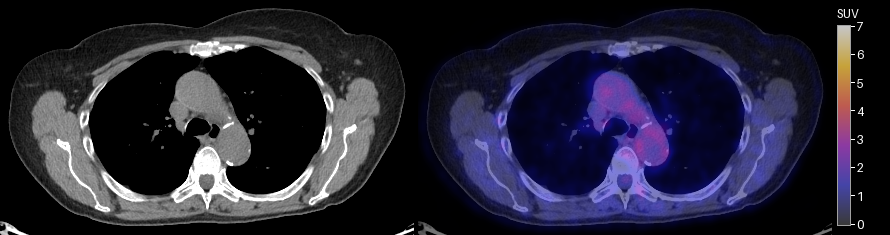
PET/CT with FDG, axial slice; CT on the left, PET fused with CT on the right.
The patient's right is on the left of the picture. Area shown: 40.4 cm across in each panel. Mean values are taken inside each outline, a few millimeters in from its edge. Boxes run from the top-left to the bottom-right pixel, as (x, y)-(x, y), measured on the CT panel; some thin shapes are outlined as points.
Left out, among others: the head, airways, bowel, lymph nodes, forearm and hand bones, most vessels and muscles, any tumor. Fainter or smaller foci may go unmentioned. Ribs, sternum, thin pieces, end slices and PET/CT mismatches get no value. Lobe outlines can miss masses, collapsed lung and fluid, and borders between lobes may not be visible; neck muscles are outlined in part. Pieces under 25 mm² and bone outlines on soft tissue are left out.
Thoracic level.
[{"structure": "left lower lobe", "location": "(227, 149)-(312, 193)", "uptake": "SUVmean 0.6"}, {"structure": "right lower lobe", "location": "outline (198, 143) (186, 177) (177, 187) (154, 194) (138, 193) (127, 187) (126, 184) (132, 181) (145, 180) (171, 166)", "uptake": "SUVmean 0.6"}, {"structure": "left upper lobe", "location": "(206, 48)-(325, 151)", "uptake": "SUVmean 0.5"}, {"structure": "right upper lobe", "location": "(89, 52)-(198, 183)", "uptake": "SUVmean 0.5"}, {"structure": "aorta", "location": "(176, 71)-(223, 113) and (218, 126)-(249, 165)", "uptake": "SUVmean 2.1"}, {"structure": "left deep back muscles", "location": "(212, 197)-(242, 212)", "uptake": "SUVmean 1.4"}, {"structure": "right deep back muscles", "location": "(171, 196)-(202, 212)", "uptake": "SUVmean 1.4"}, {"structure": "left scapula", "location": "outline (352, 125) (355, 125) (355, 128) (346, 135) (346, 152) (326, 186) (327, 194) (311, 203) (310, 199) (321, 191) (335, 169) (344, 150) (344, 130)"}, {"structure": "right scapula", "location": "outline (57, 140) (69, 144) (73, 171) (89, 187) (97, 201) (108, 208) (107, 211) (96, 208) (94, 197) (73, 175) (69, 167) (69, 155) (58, 144)"}, {"structure": "sternum", "location": "(190, 42)-(221, 56)"}, {"structure": "vertebrae (parts of two levels)", "location": "(194, 147)-(220, 172) and (174, 170)-(202, 202) and (210, 173)-(237, 200) and (202, 195)-(210, 206)"}, {"structure": "right ribs", "location": "(89, 84)-(103, 102) and (80, 112)-(88, 128) and (84, 138)-(92, 159) and (171, 169)-(193, 197) and outline (103, 174) (111, 177) (127, 190) (142, 196) (145, 200) (129, 200) (117, 194) (107, 184)"}, {"structure": "left ribs", "location": "(307, 69)-(323, 85) and (324, 95)-(332, 112) and (321, 128)-(330, 152) and outline (223, 168) (234, 188) (253, 196) (280, 191) (306, 171) (311, 171) (304, 183) (283, 199) (251, 200) (237, 196) (222, 184) (220, 177)"}]